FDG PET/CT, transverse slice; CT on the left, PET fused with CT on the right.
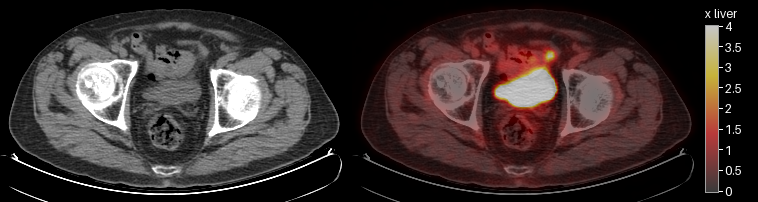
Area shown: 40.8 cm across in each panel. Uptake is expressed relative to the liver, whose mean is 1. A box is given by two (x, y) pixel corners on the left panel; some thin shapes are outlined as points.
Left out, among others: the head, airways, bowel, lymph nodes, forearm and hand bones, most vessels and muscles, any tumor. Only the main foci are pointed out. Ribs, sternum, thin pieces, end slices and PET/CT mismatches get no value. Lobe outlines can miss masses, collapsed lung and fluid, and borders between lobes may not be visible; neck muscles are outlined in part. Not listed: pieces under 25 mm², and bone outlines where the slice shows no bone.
Pelvis.
| Structure | Location | Uptake |
|---|---|---|
| urinary bladder | (143, 78)-(200, 102) | peak above 4 times the liver's mean, the top of the scale |
| left external iliac or femoral artery | (226, 53)-(235, 60) | - |
| right external iliac or femoral artery | (111, 45)-(119, 51) | - |
| left external iliac or femoral vein | (216, 57)-(227, 67) | - |
| right external iliac or femoral vein | (119, 48)-(127, 57) | - |
| left gluteus maximus | (190, 131)-(298, 174) | mean uptake 0.4 times the liver's |
| right gluteus maximus | (43, 121)-(145, 173) | mean uptake 0.4 times the liver's |
| left gluteus medius | (262, 90)-(305, 136) | mean uptake 0.4 times the liver's |
| right gluteus medius | (33, 75)-(66, 122) | mean uptake 0.4 times the liver's |
| left gluteus minimus | outline (282, 81) (287, 88) (281, 106) (266, 122) (255, 126) (255, 122) (275, 95) (277, 84) | mean uptake 0.4 times the liver's |
| right gluteus minimus | outline (60, 77) (67, 91) (86, 110) (87, 115) (70, 109) (57, 98) (55, 90) | mean uptake 0.5 times the liver's |
| left iliopsoas | (230, 52)-(271, 73) | mean uptake 0.4 times the liver's |
| right iliopsoas | (73, 42)-(111, 61) | mean uptake 0.6 times the liver's |
| left ilium and acetabulum | (209, 69)-(257, 136) | mean uptake 0.3 times the liver's |
| right ilium and acetabulum | (83, 60)-(136, 129) | mean uptake 0.4 times the liver's |
| coccyx or lowest sacrum | (153, 166)-(179, 175) | - |
| left femur | (228, 82)-(261, 113) | mean uptake 0.1 times the liver's |
| right femur | (76, 63)-(114, 102) | mean uptake 0.2 times the liver's |
On PET there is increased uptake at (142, 66)-(205, 108), in or next to the urinary bladder (peak above 4 times the liver's mean, the top of the scale).
There is increased uptake at (193, 50)-(202, 61) (peak uptake 3.9 times the liver's mean).